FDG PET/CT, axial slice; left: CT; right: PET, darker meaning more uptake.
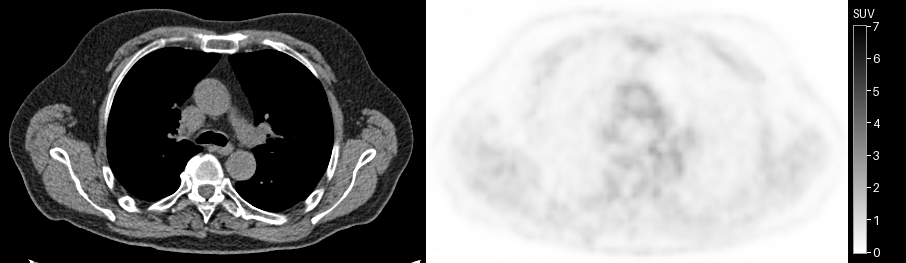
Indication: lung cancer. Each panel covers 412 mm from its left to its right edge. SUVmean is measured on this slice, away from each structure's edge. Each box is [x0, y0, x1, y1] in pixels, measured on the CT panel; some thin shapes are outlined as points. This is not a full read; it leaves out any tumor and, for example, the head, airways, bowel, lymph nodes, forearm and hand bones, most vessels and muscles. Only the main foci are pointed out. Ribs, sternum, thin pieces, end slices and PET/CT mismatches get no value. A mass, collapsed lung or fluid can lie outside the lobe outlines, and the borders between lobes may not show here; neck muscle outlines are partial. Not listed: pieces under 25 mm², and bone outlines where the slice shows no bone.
The slice passes through the chest.
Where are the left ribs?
At [280, 44, 317, 77] and [327, 145, 337, 180] and outline 228,180 247,203 263,212 282,216 285,220 270,223 244,217 241,209 224,190 and [306, 190, 322, 211].
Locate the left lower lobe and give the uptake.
At [237, 164, 314, 211]; SUVmean 0.5.
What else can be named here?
Pulmonary artery: [237, 121, 257, 144]
Left scapula: outline 369,149 373,149 375,154 370,160 358,168 353,184 346,195 328,212 313,222 312,219 316,215 331,208 340,199 352,181 353,171 361,155
Left deep back muscles: [212, 210, 246, 231]; SUVmean 0.6
Right deep back muscles: [169, 207, 200, 231]; SUVmean 0.8
Right ribs: outline 152,44 158,45 157,48 138,58 117,85 106,121 104,115 113,84 129,62 141,50 and [104, 167, 112, 188] and outline 182,177 186,178 189,183 188,191 163,210 150,209 153,204 173,194 180,187 and [120, 196, 139, 211]
Sternum: [201, 34, 240, 52]
Aorta: [193, 79, 229, 115] and [226, 150, 256, 180]; SUVmean 1.5
Vertebrae (parts of two levels): [201, 155, 223, 177] and [187, 156, 199, 172] and [189, 181, 205, 200] and [209, 187, 223, 200] and [224, 202, 239, 215] and [197, 204, 216, 221]
Right scapula: outline 53,148 60,148 67,154 72,172 77,178 83,192 95,205 109,210 114,216 113,219 95,207 78,191 68,167 51,155 50,151
Right upper lobe: [107, 47, 217, 171]; SUVmean 0.4
Left upper lobe: [232, 50, 333, 185]; SUVmean 0.4
Right lower lobe: [112, 161, 182, 200]; SUVmean 0.4